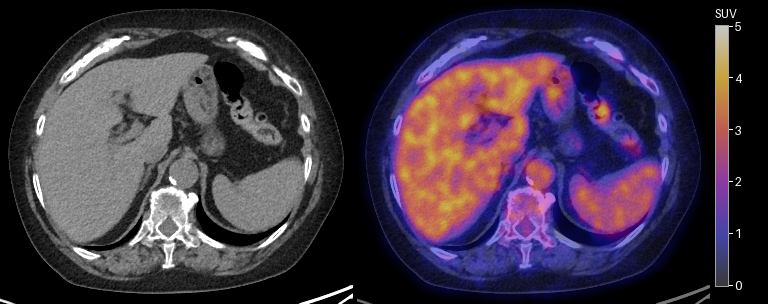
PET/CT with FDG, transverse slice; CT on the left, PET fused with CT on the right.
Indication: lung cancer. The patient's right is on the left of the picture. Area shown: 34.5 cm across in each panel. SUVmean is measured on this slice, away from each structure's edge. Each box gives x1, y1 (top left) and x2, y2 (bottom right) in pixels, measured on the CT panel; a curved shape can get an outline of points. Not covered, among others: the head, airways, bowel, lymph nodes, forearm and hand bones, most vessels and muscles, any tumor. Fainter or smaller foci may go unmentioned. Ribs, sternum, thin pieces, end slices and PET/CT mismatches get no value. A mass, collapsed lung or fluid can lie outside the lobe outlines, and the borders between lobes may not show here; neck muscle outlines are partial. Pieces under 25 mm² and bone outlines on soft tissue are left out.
Lower chest and upper abdomen.
[{"structure": "right adrenal", "location": "x1=140 y1=165 x2=153 y2=188"}, {"structure": "liver", "location": "x1=38 y1=52 x2=208 y2=241", "uptake": "mean SUV 3.2"}, {"structure": "lower lobe of the left lung", "location": "outline 198,202 209,220 231,233 251,236 277,227 248,244 220,241 212,238 201,225 197,215"}, {"structure": "lower lobe of the right lung", "location": "x1=95 y1=222 x2=139 y2=249"}, {"structure": "spleen", "location": "x1=212 y1=157 x2=300 y2=232", "uptake": "mean SUV 2.5"}, {"structure": "stomach with its contents", "location": "x1=183 y1=65 x2=225 y2=155", "uptake": "mean SUV 2.2"}, {"structure": "aorta", "location": "x1=169 y1=159 x2=197 y2=187", "uptake": "mean SUV 2.8"}, {"structure": "IVC", "location": "x1=143 y1=143 x2=167 y2=162", "uptake": "mean SUV 2.5"}, {"structure": "portal or splenic vein", "location": "x1=115 y1=120 x2=142 y2=142 and x1=117 y1=96 x2=125 y2=102"}, {"structure": "left paraspinal muscles", "location": "x1=174 y1=246 x2=234 y2=270", "uptake": "mean SUV 0.8"}, {"structure": "right paraspinal muscles", "location": "x1=106 y1=247 x2=162 y2=273", "uptake": "mean SUV 0.9"}, {"structure": "vertebrae (parts of two levels)", "location": "x1=147 y1=189 x2=198 y2=247 and x1=161 y1=243 x2=174 y2=267", "uptake": "mean SUV 2.1"}, {"structure": "right ribs", "location": "x1=60 y1=64 x2=79 y2=82 and x1=36 y1=116 x2=43 y2=135 and x1=33 y1=175 x2=43 y2=207 and x1=132 y1=222 x2=148 y2=243 and x1=75 y1=248 x2=99 y2=259"}, {"structure": "left ribs", "location": "x1=285 y1=77 x2=301 y2=95 and x1=302 y1=116 x2=309 y2=131 and x1=305 y1=158 x2=310 y2=179 and x1=256 y1=226 x2=285 y2=248 and x1=190 y1=227 x2=221 y2=247"}]